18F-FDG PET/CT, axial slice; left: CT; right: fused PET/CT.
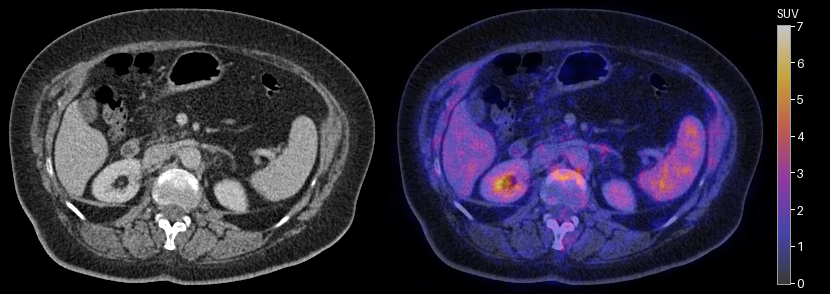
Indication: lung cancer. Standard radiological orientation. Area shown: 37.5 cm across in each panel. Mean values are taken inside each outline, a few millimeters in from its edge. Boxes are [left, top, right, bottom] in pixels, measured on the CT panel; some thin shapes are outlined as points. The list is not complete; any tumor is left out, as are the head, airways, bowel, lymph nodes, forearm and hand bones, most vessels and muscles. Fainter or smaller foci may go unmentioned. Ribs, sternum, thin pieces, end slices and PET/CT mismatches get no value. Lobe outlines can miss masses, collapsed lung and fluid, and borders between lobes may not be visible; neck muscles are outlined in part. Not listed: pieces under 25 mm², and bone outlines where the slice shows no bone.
Abdominal level.
On this slice:
Left adrenal gland: [209, 146, 231, 155]
Gallbladder: [78, 99, 95, 122]; SUVmean 1.0, below the liver
Left kidney: [213, 179, 248, 211]; SUVmean 2.5, similar to the liver
Right kidney: [92, 159, 140, 202]; SUVmean 2.9, above the liver
Liver: [55, 101, 108, 195]; SUVmean 2.2
Pancreas: [158, 113, 168, 140]
Spleen: [250, 116, 317, 200]; SUVmean 3.0, above the liver
Stomach: [162, 50, 223, 94]; SUVmean 0.7, well below the liver
Aorta: [179, 146, 200, 168]; SUVmean 2.0, similar to the liver
Inferior vena cava: [144, 144, 171, 162]; SUVmean 1.8, below the liver
Portal and splenic vein: [255, 149, 272, 155]
Left deep back muscles: [178, 226, 252, 259]; SUVmean 1.0
Right deep back muscles: [87, 223, 161, 255]; SUVmean 0.9
Right psoas: [142, 193, 148, 205]
Vertebrae (parts of two levels): [157, 169, 198, 190] and [154, 214, 159, 220] and [183, 217, 190, 225] and [159, 220, 186, 250]
Right ribs: [47, 158, 51, 172] and [65, 201, 83, 217]
Left rib: [278, 216, 288, 225]
On PET there is increased uptake at [106, 174, 122, 191], in or next to the right kidney (peak SUV 6.1 in this picture).